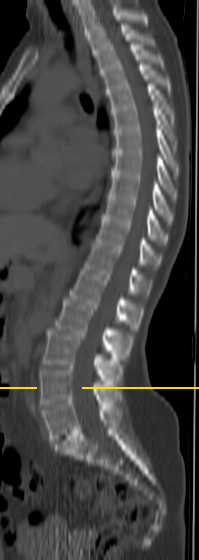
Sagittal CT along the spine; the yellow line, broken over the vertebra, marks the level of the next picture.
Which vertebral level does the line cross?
Level: L4.
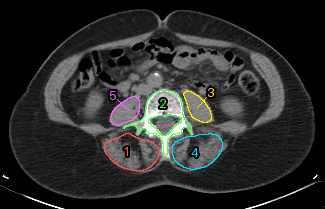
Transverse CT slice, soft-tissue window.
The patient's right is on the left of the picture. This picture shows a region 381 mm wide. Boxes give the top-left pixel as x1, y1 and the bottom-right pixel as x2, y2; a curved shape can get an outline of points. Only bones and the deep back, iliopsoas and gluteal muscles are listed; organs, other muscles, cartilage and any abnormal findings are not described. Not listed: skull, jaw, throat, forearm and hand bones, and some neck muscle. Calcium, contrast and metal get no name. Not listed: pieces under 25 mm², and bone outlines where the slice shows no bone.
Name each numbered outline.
1: right paraspinal muscles
2: L4
3: left psoas muscle
4: left paraspinal muscles
5: right psoas muscle